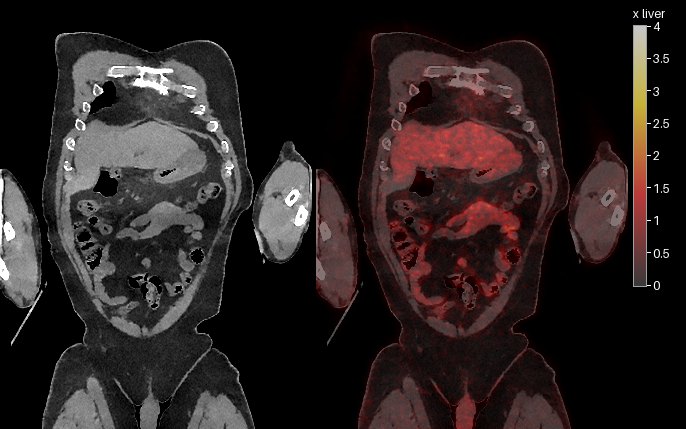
FDG PET/CT, coronal reformat; left: CT; right: fused PET/CT.
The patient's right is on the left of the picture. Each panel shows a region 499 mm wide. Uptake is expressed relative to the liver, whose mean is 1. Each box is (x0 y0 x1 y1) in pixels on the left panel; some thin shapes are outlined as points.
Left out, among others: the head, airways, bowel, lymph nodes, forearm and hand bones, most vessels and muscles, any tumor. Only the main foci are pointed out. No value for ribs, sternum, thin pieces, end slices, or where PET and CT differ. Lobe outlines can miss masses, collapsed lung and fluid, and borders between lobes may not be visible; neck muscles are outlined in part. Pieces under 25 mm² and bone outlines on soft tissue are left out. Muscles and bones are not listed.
The plane lies in the front part of the trunk.
The liver is at (67 120 196 194), here 1.0 times the whole liver's mean. The right middle lobe is at (90 83 114 112). Stomach (152 146 205 183): mean uptake 0.8 times the liver's.